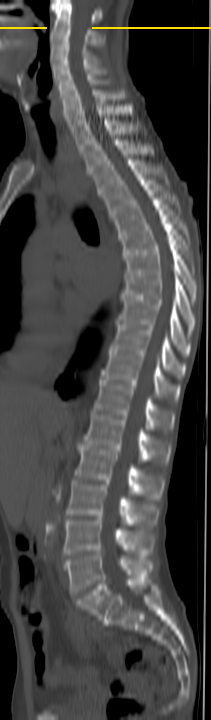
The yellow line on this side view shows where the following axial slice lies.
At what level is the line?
The line runs through the body of C2.
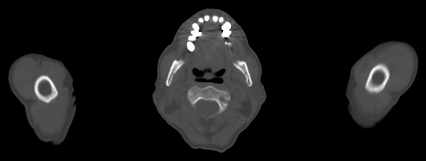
CT, axial slice, bone window.
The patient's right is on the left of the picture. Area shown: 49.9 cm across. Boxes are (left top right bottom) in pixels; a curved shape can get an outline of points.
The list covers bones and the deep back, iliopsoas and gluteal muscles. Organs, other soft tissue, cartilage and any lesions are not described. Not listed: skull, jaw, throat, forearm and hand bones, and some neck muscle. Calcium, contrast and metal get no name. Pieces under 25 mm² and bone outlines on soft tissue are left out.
C2 vertebra: (188 86 229 112). Left humerus at (365 63 389 93). Right humerus: (34 74 57 103).